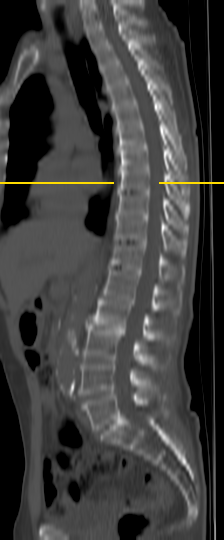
Sagittal CT along the spine; the yellow line, broken over the vertebra, marks the level of the next picture.
The slice is at T9.
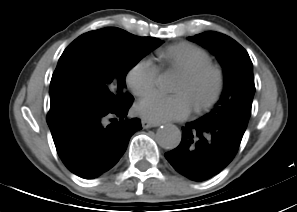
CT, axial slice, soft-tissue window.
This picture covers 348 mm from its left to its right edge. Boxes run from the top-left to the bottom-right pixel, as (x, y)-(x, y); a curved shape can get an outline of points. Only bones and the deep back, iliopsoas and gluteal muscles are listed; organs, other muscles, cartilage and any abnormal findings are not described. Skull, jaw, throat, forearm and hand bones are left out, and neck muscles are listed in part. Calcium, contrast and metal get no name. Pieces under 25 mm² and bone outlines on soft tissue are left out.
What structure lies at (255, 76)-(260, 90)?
Left rib 6.
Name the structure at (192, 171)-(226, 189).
Left rib 9.
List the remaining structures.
T9: (116, 135)-(164, 183)
Right rib 6: (45, 71)-(51, 85)
Right rib 5: (53, 45)-(63, 61)
Left rib 7: (251, 101)-(257, 116)
Right rib 9: (73, 176)-(99, 186)
Right paraspinal muscles: (104, 180)-(135, 193)
Left scapula: (257, 112)-(269, 128)
Part of T8: (137, 182)-(141, 193)
Left paraspinal muscles: (145, 180)-(184, 195)
Right rib 7: (44, 96)-(49, 113)
Sternum: (149, 26)-(175, 37)
Left rib 8: (239, 131)-(248, 152)
Right scapula: (22, 107)-(38, 132)
Right rib 8: (48, 134)-(56, 160)
Left rib 5: (248, 50)-(256, 66)